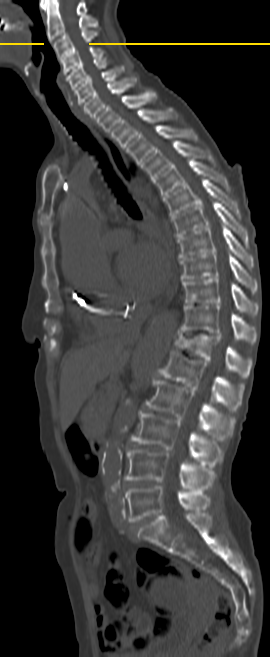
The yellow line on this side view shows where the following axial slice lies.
The line crosses the C3 vertebral body.
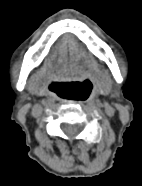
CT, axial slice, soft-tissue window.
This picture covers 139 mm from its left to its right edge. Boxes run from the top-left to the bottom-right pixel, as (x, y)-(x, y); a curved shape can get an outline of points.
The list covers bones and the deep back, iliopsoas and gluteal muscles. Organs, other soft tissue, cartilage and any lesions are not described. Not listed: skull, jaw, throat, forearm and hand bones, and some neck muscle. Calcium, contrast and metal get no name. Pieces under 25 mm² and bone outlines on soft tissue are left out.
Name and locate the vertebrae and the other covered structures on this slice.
C3 vertebra: (46, 104)-(99, 139).